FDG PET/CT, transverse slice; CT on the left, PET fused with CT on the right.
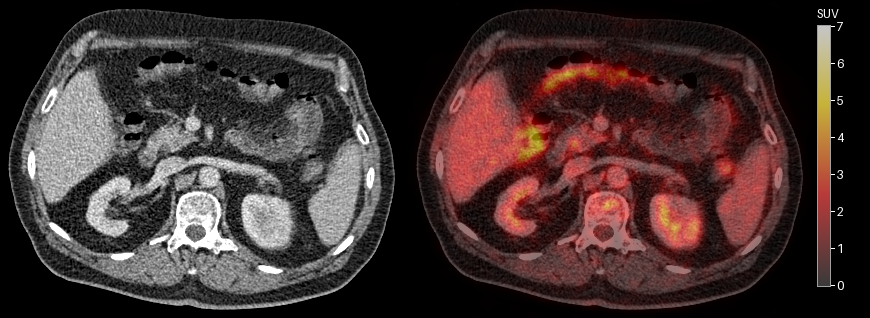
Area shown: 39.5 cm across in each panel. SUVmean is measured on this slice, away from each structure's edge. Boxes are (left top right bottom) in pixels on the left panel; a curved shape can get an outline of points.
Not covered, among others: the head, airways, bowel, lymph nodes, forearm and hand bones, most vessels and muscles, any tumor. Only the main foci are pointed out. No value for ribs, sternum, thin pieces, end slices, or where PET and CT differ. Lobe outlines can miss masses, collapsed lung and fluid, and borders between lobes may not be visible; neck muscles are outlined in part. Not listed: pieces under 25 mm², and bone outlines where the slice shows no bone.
The slice passes through the abdomen.
| Structure | Location | Uptake |
|---|---|---|
| left kidney | (242 194 292 247) | SUVmean about 2.6, above the liver |
| right kidney | (87 177 130 235) | SUVmean about 2.4, similar to the liver |
| liver | (37 71 113 202) | SUVmean about 2.2 |
| pancreas | (151 123 195 152) | SUVmean about 1.8, below the liver |
| spleen | (308 143 360 244) | SUVmean about 1.7, below the liver |
| aorta | (199 167 220 186) | SUVmean about 1.8, below the liver |
| inferior vena cava | (156 156 184 176) | SUVmean about 1.9, similar to the liver |
| left deep back muscles | (199 253 266 290) | SUVmean about 0.6 |
| right deep back muscles | (110 248 187 281) | SUVmean about 0.8 |
| vertebra | (168 191 235 253) | SUVmean about 2.1 |
| right ribs | (42 90 55 110) and (28 150 33 175) and (50 222 69 239) and (111 253 130 258) | - |
| left ribs | (356 125 367 142) and (367 167 373 187) and (334 236 353 253) and (261 267 283 272) | - |
Increased uptake in or close to the left kidney lies at (254 209 258 214) and (254 217 259 224); highest among them: peak SUV 4.5 in this picture.
Further areas of uptake in the abdomen or pelvis: (114 128 134 156); peak SUV 5.3 in this picture.